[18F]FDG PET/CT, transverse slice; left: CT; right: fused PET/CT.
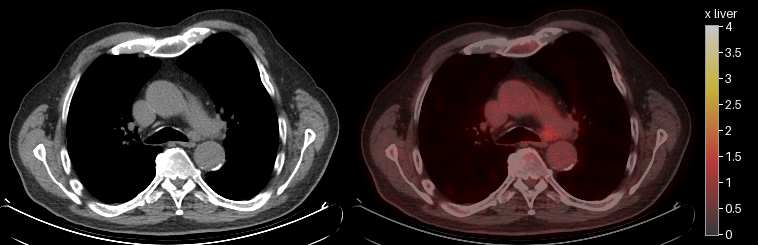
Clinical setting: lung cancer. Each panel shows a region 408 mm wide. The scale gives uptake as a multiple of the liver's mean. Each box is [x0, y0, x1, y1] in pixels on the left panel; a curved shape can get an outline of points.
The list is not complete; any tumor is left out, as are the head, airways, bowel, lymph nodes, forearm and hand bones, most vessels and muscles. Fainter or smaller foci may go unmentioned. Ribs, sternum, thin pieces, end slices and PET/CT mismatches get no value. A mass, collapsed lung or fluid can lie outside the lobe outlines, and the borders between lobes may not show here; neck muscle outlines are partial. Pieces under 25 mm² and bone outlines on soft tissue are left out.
Thoracic level.
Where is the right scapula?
Outline 40,144 45,149 45,161 52,176 65,189 75,194 80,202 73,200 54,181 45,164 35,156 34,149.
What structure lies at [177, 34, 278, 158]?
Left upper lobe, mean uptake 0.2 times the liver's.
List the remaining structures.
Right ribs: outline 76,78 78,78 64,121 62,119 63,106 71,85 and [62, 150, 69, 173] and outline 157,171 162,179 141,205 112,216 103,215 91,207 97,203 115,207 131,201 149,186 and [71, 180, 82, 194]
Sternum: [153, 32, 191, 57]
Right deep back muscles: [145, 195, 173, 215]; mean uptake 0.4 times the liver's
Left lower lobe: [205, 149, 274, 199]; mean uptake 0.2 times the liver's
Left ribs: [257, 61, 273, 95] and [279, 119, 285, 142] and [274, 155, 283, 173] and outline 197,174 212,191 228,200 248,202 265,193 268,197 260,206 251,210 217,204 195,181
Pulmonary artery: [190, 105, 216, 133]
Left deep back muscles: [183, 195, 213, 215]; mean uptake 0.4 times the liver's
Vertebrae (parts of two levels): [161, 149, 195, 177] and [162, 180, 174, 188] and [183, 181, 193, 188] and [166, 187, 192, 207] and [147, 191, 161, 202] and [196, 193, 209, 201]
Right upper lobe: [67, 54, 159, 175]; mean uptake 0.2 times the liver's
Left scapula: outline 307,129 314,133 314,138 304,149 300,163 286,186 280,193 277,193 279,187 292,174 301,156
Right lower lobe: [80, 147, 162, 203]; mean uptake 0.3 times the liver's
Aorta: [146, 81, 184, 115] and [193, 142, 225, 170]; mean uptake 0.7 times the liver's